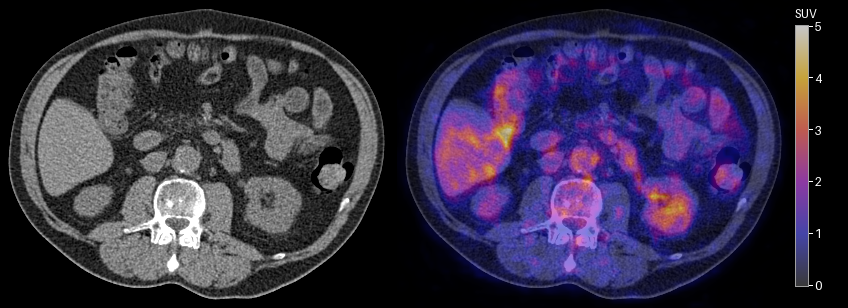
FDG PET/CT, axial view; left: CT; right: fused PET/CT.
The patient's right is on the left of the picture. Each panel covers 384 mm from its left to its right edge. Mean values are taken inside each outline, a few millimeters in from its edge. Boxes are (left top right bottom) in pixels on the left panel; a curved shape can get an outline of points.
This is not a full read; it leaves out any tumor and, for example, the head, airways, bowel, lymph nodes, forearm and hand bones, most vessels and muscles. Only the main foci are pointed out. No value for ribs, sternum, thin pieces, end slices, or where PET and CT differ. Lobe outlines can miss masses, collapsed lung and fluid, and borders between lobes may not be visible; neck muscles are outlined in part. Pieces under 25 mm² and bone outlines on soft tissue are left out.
The slice passes through the abdomen.
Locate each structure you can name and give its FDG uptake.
| Structure | Location | Uptake |
|---|---|---|
| left kidney | (244 177 300 232) | mean SUV 2.4 |
| right kidney | (73 185 112 215) | - |
| liver | (38 99 112 195) | mean SUV 2.2 |
| aorta | (172 145 202 173) | mean SUV 2.4 |
| IVC | (141 151 166 170) | mean SUV 1.6 |
| left paraspinal muscles | (181 242 246 284) | mean SUV 0.8 |
| right paraspinal muscles | (103 234 166 276) | mean SUV 0.8 |
| left psoas muscle | (206 183 231 230) | mean SUV 1.0 |
| right psoas muscle | (123 177 152 221) | mean SUV 0.9 |
| vertebrae (parts of two levels) | (124 179 205 247) and (160 233 171 243) and (180 234 191 246) and (169 256 177 270) | mean SUV 1.9 |
| left rib | (275 254 285 258) | - |
There is increased uptake at (101 127 115 144) (SUV up to 4.8 here).